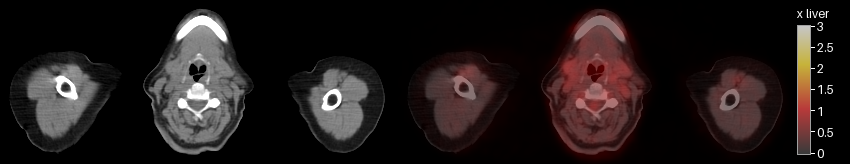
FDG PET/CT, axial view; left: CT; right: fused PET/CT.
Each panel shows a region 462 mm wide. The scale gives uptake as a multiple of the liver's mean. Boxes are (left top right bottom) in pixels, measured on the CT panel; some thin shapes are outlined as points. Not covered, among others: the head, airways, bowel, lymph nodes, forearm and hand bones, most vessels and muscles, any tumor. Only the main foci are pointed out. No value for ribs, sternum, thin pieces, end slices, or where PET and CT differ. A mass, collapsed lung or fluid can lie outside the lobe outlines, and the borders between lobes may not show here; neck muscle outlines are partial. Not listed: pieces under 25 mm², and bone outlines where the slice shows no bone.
Level of the middle cervical spine.
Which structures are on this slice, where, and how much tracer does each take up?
Structures:
- Left humerus: (322 88 341 109); mean uptake 0.1 times the liver's
- Right humerus: (55 76 76 98); mean uptake 0.2 times the liver's
- Cervical vertebrae (parts of two levels): (191 84 203 91) and (187 90 218 104) and (178 99 185 106) and (181 103 218 119)